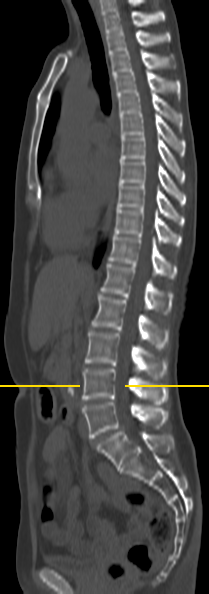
The yellow line on this side view shows where the following axial slice lies.
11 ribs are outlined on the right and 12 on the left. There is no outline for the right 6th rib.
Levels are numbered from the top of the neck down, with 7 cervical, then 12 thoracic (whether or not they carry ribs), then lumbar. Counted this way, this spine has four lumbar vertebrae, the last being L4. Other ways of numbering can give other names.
The line runs through the body of L3.
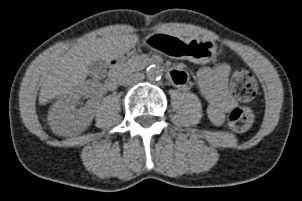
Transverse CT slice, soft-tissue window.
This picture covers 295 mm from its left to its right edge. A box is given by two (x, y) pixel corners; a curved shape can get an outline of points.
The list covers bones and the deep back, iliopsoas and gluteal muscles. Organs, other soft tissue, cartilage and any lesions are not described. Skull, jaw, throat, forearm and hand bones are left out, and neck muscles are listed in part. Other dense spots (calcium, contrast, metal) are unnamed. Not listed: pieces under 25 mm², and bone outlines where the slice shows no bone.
Labeled structures:
- L3 vertebra: outline (138, 83) (157, 86) (167, 100) (162, 113) (143, 113) (133, 117) (133, 121) (144, 129) (163, 123) (159, 133) (150, 135) (151, 167) (148, 167) (143, 137) (139, 133) (132, 134) (130, 128) (110, 131) (124, 121) (124, 100)
- Left deep back muscles: (154, 134)-(214, 175)
- Right deep back muscles: (84, 137)-(143, 178)
- Left psoas: (171, 91)-(200, 124)
- Right psoas: (95, 94)-(120, 127)